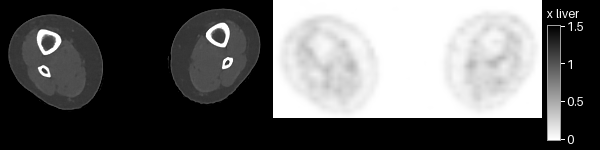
PET/CT with FDG, axial slice (bone window); CT on the left, PET in inverted gray scale on the right.
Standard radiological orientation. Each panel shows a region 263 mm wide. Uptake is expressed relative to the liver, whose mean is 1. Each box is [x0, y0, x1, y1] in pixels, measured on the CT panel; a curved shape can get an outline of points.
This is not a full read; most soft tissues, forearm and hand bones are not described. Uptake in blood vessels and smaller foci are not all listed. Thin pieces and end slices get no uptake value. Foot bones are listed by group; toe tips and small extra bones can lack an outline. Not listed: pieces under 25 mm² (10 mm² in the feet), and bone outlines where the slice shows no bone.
Lower legs.
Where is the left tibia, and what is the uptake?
At [206, 22, 230, 48]; about 0.1 x liver.
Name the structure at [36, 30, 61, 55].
Right tibia, about 0.1 x liver.
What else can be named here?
Left fibula: [222, 57, 233, 68]
Right fibula: [37, 65, 50, 78]